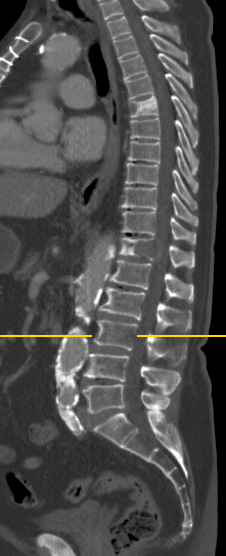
The yellow line on this side view shows where the following axial slice lies.
The line runs through the body of L3.
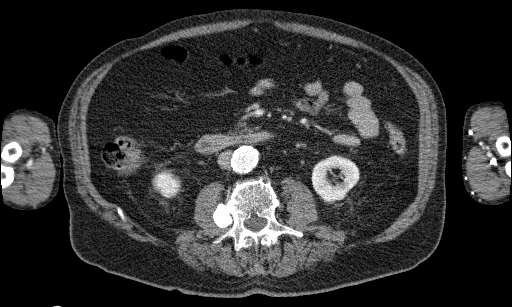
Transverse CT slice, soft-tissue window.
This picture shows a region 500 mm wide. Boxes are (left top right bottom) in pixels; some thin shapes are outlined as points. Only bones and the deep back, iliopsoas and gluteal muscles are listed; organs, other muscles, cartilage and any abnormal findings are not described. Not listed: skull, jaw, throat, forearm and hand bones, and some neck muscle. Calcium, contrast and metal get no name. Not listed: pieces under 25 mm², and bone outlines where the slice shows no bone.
[{"structure": "part of L2", "location": "(261 236 270 244) and (243 239 251 246)"}, {"structure": "L3 vertebra", "location": "(215 181 302 251)"}, {"structure": "right 12th rib", "location": "(118 208 125 220)"}, {"structure": "left deep back muscles", "location": "(264 236 330 275)"}, {"structure": "right deep back muscles", "location": "(184 244 253 275)"}, {"structure": "left psoas", "location": "(286 181 316 226)"}, {"structure": "right psoas", "location": "(195 185 219 234)"}]